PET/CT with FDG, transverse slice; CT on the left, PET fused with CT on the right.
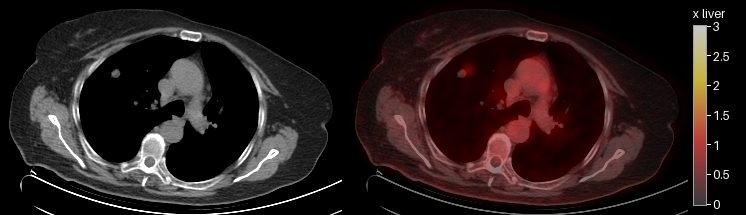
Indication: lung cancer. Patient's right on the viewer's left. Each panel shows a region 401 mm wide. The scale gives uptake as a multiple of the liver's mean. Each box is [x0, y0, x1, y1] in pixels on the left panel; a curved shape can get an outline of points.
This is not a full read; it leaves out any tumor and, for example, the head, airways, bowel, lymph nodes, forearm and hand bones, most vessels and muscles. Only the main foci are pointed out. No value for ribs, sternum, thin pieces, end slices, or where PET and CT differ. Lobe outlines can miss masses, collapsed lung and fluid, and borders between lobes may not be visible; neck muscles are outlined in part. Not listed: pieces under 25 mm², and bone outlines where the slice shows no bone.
The slice passes through the chest.
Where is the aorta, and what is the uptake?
At [171, 59, 202, 94] and [160, 119, 183, 143]; mean uptake 0.8 times the liver's.
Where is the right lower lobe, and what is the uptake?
At [83, 126, 152, 160]; mean uptake 0.3 times the liver's.
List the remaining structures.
Right scapula: [49, 115, 83, 165]
Right ribs: [89, 60, 101, 72] and [75, 82, 82, 95] and [73, 104, 78, 122] and [81, 139, 106, 164]
Left ribs: [251, 72, 260, 97] and [258, 109, 263, 127] and [238, 141, 253, 164] and outline 163,158 167,171 178,181 203,182 219,177 205,188 179,186 162,171 160,163
Right deep back muscles: [118, 170, 142, 182]
Pulmonary artery: [189, 104, 200, 124]
Vertebrae (parts of two levels): outline 151,134 159,136 163,142 158,165 168,183 163,182 156,173 140,168 122,171 127,164 141,157 142,142 and [142, 177, 146, 185]
Right upper lobe: [79, 36, 197, 131]; mean uptake 0.2 times the liver's
Left upper lobe: [185, 42, 257, 169]; mean uptake 0.2 times the liver's
Left scapula: [235, 150, 277, 180]
Sternum: [180, 30, 201, 41]
Left deep back muscles: [148, 175, 169, 190]
Left lower lobe: [166, 127, 220, 181]; mean uptake 0.3 times the liver's